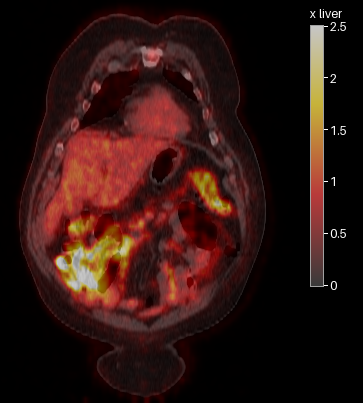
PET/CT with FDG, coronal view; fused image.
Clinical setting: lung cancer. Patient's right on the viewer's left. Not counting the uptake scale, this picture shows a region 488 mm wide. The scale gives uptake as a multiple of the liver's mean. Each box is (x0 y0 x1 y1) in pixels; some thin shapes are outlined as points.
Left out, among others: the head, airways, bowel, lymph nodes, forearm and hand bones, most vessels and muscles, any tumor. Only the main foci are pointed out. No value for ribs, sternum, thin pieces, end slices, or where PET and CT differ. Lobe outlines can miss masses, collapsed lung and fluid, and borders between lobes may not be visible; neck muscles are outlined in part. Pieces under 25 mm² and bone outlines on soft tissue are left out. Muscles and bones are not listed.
The plane lies in the front part of the trunk.
[{"structure": "gallbladder", "location": "(62 200 81 215)", "uptake": "about 0.9 x liver"}, {"structure": "liver", "location": "(39 137 168 243)", "uptake": "mean uptake on this slice 0.9 times the whole liver's mean"}, {"structure": "middle lobe of the right lung", "location": "(81 91 130 127)", "uptake": "about 0.2 x liver"}, {"structure": "upper lobe of the left lung", "location": "outline 165,72 168,72 169,75 181,75 185,81 188,81 193,96 188,96 184,90 181,90 180,86 169,80"}, {"structure": "upper lobe of the right lung", "location": "(100 72 138 93)"}, {"structure": "stomach with its contents", "location": "(149 144 181 183)", "uptake": "about 0.2 x liver"}, {"structure": "right ventricle", "location": "(130 87 188 136)", "uptake": "about 0.7 x liver"}]
There is increased uptake outside the named organs at (67 244 101 290), (56 256 68 268), (117 237 128 255) and (214 200 221 205) (brightest of these: peak above the display maximum of 2.5 x liver). Uptake is also increased at (73 225 77 227) (up to 2.1 x liver).